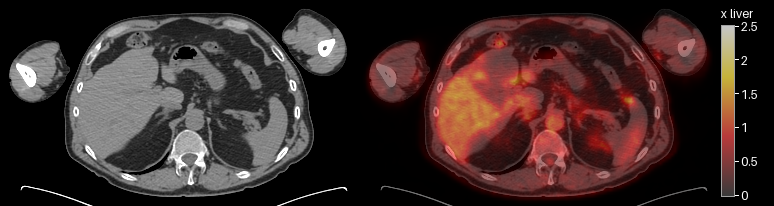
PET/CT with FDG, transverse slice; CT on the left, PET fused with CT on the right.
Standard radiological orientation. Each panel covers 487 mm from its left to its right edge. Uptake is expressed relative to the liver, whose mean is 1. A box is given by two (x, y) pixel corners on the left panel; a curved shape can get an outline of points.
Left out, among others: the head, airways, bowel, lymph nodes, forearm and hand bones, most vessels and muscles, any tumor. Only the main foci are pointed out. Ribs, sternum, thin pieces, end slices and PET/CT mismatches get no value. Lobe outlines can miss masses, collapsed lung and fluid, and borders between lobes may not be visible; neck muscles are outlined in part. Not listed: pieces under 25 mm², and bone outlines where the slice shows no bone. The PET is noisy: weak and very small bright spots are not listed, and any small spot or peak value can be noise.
Abdomen.
Structures:
Left adrenal gland: (216, 119)-(223, 128)
Right adrenal gland: (155, 109)-(170, 120)
Liver: (79, 46)-(182, 157) and (162, 64)-(175, 83); here 1.0 times the whole liver's mean
Right lower lobe: (145, 158)-(164, 172)
Pancreas: (241, 111)-(257, 128)
Spleen: (244, 98)-(287, 165); mean uptake 0.6 times the liver's
Stomach: (169, 45)-(224, 90); mean uptake 0.4 times the liver's
Aorta: (185, 112)-(203, 130); mean uptake 1.1 times the liver's
Inferior vena cava: (162, 101)-(180, 109); mean uptake 0.9 times the liver's
Portal and splenic vein: (226, 110)-(240, 118) and (152, 86)-(161, 91)
Left deep back muscles: (197, 167)-(235, 187); mean uptake 0.4 times the liver's
Right deep back muscles: (142, 170)-(186, 187); mean uptake 0.4 times the liver's
Left humerus: (318, 39)-(334, 56); mean uptake 0.4 times the liver's
Right humerus: (16, 63)-(36, 86); mean uptake 0.3 times the liver's
Vertebrae (parts of two levels): (171, 130)-(205, 174) and (188, 172)-(192, 184); mean uptake 0.8 times the liver's
Right ribs: (86, 52)-(94, 63) and (77, 82)-(81, 91) and (74, 107)-(78, 115) and (85, 145)-(95, 159) and (121, 174)-(135, 179)
Left ribs: (271, 45)-(283, 60) and (290, 79)-(295, 89) and (295, 107)-(299, 117) and (275, 147)-(288, 161) and (237, 172)-(249, 177)